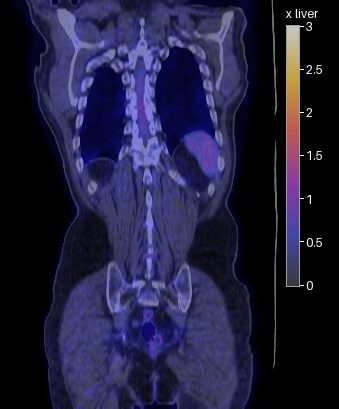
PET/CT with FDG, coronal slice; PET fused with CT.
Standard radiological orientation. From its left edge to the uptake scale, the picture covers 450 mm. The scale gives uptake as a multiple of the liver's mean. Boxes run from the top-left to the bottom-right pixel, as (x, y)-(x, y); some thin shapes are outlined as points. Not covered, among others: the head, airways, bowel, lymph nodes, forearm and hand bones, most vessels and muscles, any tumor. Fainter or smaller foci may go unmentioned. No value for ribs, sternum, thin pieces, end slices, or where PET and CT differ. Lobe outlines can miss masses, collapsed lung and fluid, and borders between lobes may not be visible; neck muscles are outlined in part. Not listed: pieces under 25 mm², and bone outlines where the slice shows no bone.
The plane lies in the back part of the trunk.
On this slice:
- Left lower lobe: (156, 47)-(213, 152); mean uptake 0.3 times the liver's
- Right lower lobe: (80, 72)-(123, 158); mean uptake 0.3 times the liver's
- Spleen: (186, 134)-(216, 174); mean uptake 0.8 times the liver's
- Left deep back muscles: (152, 172)-(193, 280) and (146, 16)-(164, 46); mean uptake 0.3 times the liver's
- Right deep back muscles: (103, 162)-(145, 280) and (119, 22)-(138, 49); mean uptake 0.3 times the liver's
- Left gluteus maximus: (170, 272)-(234, 408); mean uptake 0.3 times the liver's
- Right gluteus maximus: (60, 272)-(108, 408) and (110, 372)-(124, 383); mean uptake 0.3 times the liver's
- Left ilium: (174, 265)-(191, 311); mean uptake 0.4 times the liver's
- Right ilium: (106, 262)-(123, 311); mean uptake 0.3 times the liver's
- Sacrum: (117, 281)-(179, 311) and (146, 275)-(150, 277); mean uptake 0.3 times the liver's
- Left scapula: outline (226, 12) (232, 12) (232, 18) (221, 44) (222, 71) (217, 90) (217, 78) (221, 68) (219, 44) (216, 40) (199, 40) (198, 34) (204, 34) (205, 37) (206, 34) (216, 34) (220, 30) (222, 19); mean uptake 0.3 times the liver's
- Right scapula: outline (60, 9) (64, 9) (65, 12) (69, 12) (70, 16) (73, 16) (74, 33) (78, 41) (83, 41) (84, 44) (103, 44) (102, 49) (79, 49) (74, 59) (71, 75) (71, 93) (73, 97) (77, 97) (76, 105) (71, 105) (69, 96) (70, 69) (75, 50) (70, 37) (59, 21) (58, 12); mean uptake 0.4 times the liver's
- Vertebrae (parts of 15 levels): (140, 19)-(143, 24) and (140, 28)-(143, 36) and (137, 37)-(146, 49) and (118, 47)-(126, 52) and (128, 47)-(159, 58) and (124, 56)-(135, 68) and (144, 59)-(150, 68) and (131, 75)-(134, 90) and (145, 75)-(149, 93) and (143, 91)-(151, 108) and (130, 94)-(136, 108) and (132, 109)-(137, 121) and (145, 109)-(152, 121) and (132, 122)-(137, 139) and (149, 122)-(154, 133) and (129, 137)-(159, 164) and (156, 162)-(163, 171) and (133, 165)-(136, 171) and (143, 169)-(151, 183) and (146, 190)-(150, 205) and (146, 209)-(152, 227) and (147, 228)-(151, 243) and (147, 259)-(150, 268); mean uptake 0.6 times the liver's
- Right ribs: outline (110, 50) (114, 50) (112, 58) (108, 58) (107, 61) (101, 61) (100, 65) (96, 65) (95, 68) (91, 68) (90, 71) (86, 71) (89, 62) (93, 62) (94, 59) (99, 59) (100, 56) (107, 56) and (112, 62)-(123, 71) and (122, 72)-(129, 83) and (82, 78)-(91, 90) and (126, 87)-(130, 99) and (78, 97)-(85, 108) and (126, 103)-(130, 115) and (76, 116)-(82, 127) and (124, 122)-(131, 133) and (73, 137)-(79, 149) and (119, 147)-(128, 158) and (76, 159)-(82, 171) and (88, 181)-(96, 193)
- Left ribs: (169, 37)-(181, 46) and (189, 47)-(205, 58) and (161, 50)-(167, 55) and (153, 62)-(160, 68) and (200, 66)-(208, 74) and (150, 72)-(156, 80) and (203, 81)-(211, 90) and (150, 87)-(153, 96) and (206, 97)-(213, 105) and (152, 103)-(154, 111) and (210, 112)-(216, 124) and (155, 122)-(160, 130) and (216, 131)-(221, 146) and (161, 144)-(167, 152) and (218, 156)-(224, 171) and (169, 172)-(183, 183) and (209, 184)-(213, 196)